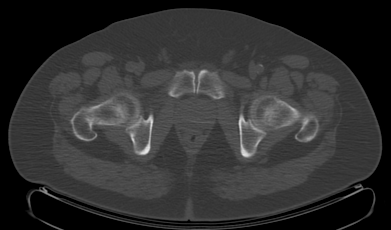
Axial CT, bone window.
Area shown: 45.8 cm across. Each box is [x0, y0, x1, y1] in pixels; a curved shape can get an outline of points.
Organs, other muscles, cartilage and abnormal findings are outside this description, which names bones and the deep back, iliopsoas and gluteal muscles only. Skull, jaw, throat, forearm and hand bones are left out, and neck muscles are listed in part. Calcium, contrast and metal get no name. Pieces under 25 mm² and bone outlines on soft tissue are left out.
Pelvis.
Left acetabulum and ischium: [238, 113, 266, 157]. Left pubic bone at [197, 70, 223, 98]. The right acetabulum and ischium are at [125, 114, 152, 155]. The right pubic bone is at [168, 70, 194, 97]. Left femur at [250, 94, 318, 141]. Right femur at [71, 92, 140, 140]. The left gluteus maximus is at [212, 140, 332, 199]. The right gluteus maximus is at [57, 140, 169, 197]. The left iliopsoas is at [268, 68, 293, 99]. Right iliopsoas: [99, 67, 122, 90].